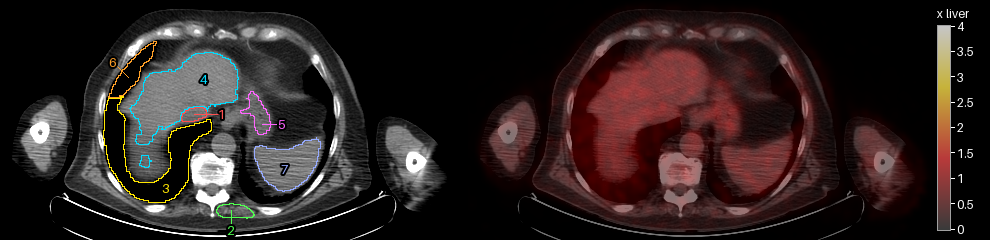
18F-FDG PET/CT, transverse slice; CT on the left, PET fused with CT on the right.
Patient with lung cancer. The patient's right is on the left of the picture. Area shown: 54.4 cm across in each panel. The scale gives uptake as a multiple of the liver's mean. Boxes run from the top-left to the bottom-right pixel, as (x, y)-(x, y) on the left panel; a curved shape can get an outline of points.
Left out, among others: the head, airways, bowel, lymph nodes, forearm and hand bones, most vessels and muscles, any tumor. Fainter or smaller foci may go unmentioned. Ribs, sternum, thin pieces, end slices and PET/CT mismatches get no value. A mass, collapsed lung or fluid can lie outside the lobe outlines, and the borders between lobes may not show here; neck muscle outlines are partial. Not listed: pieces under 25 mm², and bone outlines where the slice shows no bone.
Level of the lung bases and upper abdomen.
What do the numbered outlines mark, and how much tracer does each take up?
1: inferior vena cava
2: left deep back muscles, mean uptake 0.3 times the liver's
3: right lower lobe
4: liver, here 0.9 times the whole liver's mean
5: stomach
6: right middle lobe
7: spleen, mean uptake 0.7 times the liver's
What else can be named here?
Left lower lobe: outline (243, 159) (244, 170) (249, 179) (264, 195) (289, 195) (307, 185) (298, 194) (281, 202) (257, 202) (240, 185) (239, 172) and outline (325, 103) (331, 103) (331, 113) (334, 117) (333, 133) (325, 161) (314, 175) (326, 148) (327, 135) (323, 126) (328, 110)
Left upper lobe: (304, 67)-(331, 102)
Aorta: (212, 132)-(235, 156); mean uptake 0.8 times the liver's
Right deep back muscles: (172, 203)-(207, 216); mean uptake 0.4 times the liver's
Left humerus: (406, 151)-(425, 172); mean uptake 0.3 times the liver's
Right humerus: (30, 121)-(48, 143); mean uptake 0.3 times the liver's
Vertebrae (parts of two levels): (193, 154)-(230, 185) and (219, 190)-(226, 195) and (197, 191)-(204, 195) and (197, 195)-(227, 210)
Right ribs: (123, 46)-(136, 64) and (99, 94)-(105, 114) and (98, 133)-(103, 150) and (108, 173)-(121, 192) and (146, 205)-(165, 211)
Left ribs: (313, 56)-(326, 77) and (334, 97)-(339, 117) and (329, 138)-(336, 156) and (304, 174)-(322, 195) and (257, 208)-(280, 213)